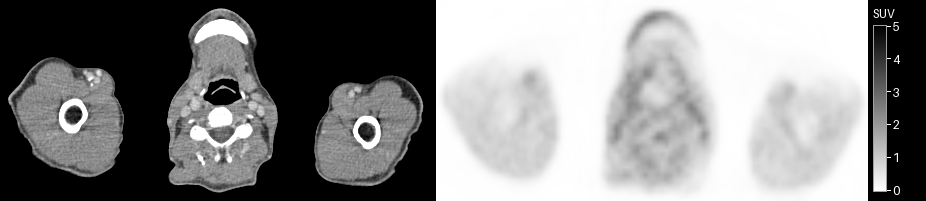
18F-FDG PET/CT, axial view; left: CT; right: PET, darker meaning more uptake.
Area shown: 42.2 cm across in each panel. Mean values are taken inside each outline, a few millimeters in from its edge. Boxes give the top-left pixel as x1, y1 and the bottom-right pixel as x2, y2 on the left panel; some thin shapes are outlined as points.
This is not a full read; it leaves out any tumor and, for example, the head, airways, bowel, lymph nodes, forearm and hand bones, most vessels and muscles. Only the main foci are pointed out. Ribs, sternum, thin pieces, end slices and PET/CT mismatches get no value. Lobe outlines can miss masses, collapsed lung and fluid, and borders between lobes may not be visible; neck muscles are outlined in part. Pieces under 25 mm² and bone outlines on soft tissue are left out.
Level of the middle cervical spine.
Structures:
- Left humerus: x1=353 y1=115 x2=380 y2=149; SUVmean 0.5
- Right humerus: x1=59 y1=99 x2=86 y2=133; SUVmean 0.6
- Cervical vertebrae (parts of two levels): x1=210 y1=107 x2=230 y2=126 and outline 243,124 249,124 252,131 244,137 237,135 229,145 226,145 225,143 224,145 214,146 205,137 191,137 191,129 194,126 198,126 204,129 213,141 222,144 229,141 231,136 236,132 237,127 242,126 and x1=226 y1=155 x2=230 y2=162; SUVmean 1.6